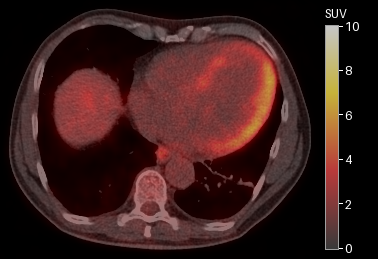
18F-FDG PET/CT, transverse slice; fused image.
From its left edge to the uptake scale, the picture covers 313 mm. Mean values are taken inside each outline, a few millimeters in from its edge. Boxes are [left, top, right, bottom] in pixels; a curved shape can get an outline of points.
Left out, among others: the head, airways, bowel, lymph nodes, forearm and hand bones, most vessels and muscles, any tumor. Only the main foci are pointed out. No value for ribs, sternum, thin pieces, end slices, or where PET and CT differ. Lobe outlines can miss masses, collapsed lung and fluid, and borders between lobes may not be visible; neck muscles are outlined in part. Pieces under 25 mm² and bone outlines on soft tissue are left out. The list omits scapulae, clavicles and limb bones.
Level of the lung bases and upper abdomen.
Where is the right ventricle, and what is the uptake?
At [147, 41, 242, 103]; SUVmean 1.7.
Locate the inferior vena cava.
At [138, 127, 157, 140].
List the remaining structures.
Sternum: [163, 35, 182, 41]
Left ribs: [258, 36, 277, 60] and [281, 101, 286, 121] and [269, 141, 279, 158] and [252, 176, 263, 200] and [204, 222, 232, 229]
Left deep back muscles: [153, 224, 197, 238]; SUVmean 0.9
Right atrium: [129, 78, 177, 135]; SUVmean 1.6
Liver: [55, 70, 117, 144]; SUVmean 2.3
Right deep back muscles: [104, 221, 143, 237]; SUVmean 1.0
Right middle lobe: [40, 25, 154, 97]; SUVmean 0.5
Right lower lobe: [38, 93, 154, 215]; SUVmean 0.6
Vertebrae (parts of two levels): [118, 170, 180, 229] and [144, 226, 149, 235]; SUVmean 2.0
Left lower lobe: [175, 156, 262, 218]; SUVmean 0.8
Myocardium: outline 243,45 259,50 273,70 273,101 268,117 248,143 228,154 212,154 207,151 207,144 226,144 239,138 260,112 266,91 260,62 251,55 233,58 183,114 180,102 218,59; SUVmean 3.9
Aorta: [166, 158, 194, 189]; SUVmean 1.6
Left ventricle: [184, 56, 265, 144]; SUVmean 2.1
Left atrium: [166, 118, 205, 147]; SUVmean 1.8
Left upper lobe: outline 279,90 282,95 279,124 261,169 235,155 245,151 264,131 276,107
Right ribs: [35, 64, 43, 91] and [32, 115, 37, 138] and [38, 164, 46, 189] and [64, 215, 92, 223]